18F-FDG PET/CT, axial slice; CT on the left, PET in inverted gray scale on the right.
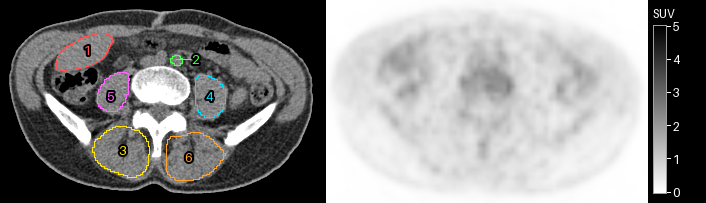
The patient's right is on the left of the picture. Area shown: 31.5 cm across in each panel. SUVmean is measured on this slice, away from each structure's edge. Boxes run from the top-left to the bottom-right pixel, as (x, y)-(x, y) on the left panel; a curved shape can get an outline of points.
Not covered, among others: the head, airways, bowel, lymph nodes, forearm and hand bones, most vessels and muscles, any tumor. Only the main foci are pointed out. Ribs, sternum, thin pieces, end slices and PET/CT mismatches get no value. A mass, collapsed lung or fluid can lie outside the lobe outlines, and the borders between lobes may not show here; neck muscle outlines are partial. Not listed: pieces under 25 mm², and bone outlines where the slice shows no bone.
Lower abdomen, at the iliac crests.
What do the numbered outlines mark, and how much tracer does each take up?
1: liver, SUVmean about 1.5
2: left common iliac artery
3: right deep back muscles, SUVmean about 0.7
4: left psoas, SUVmean about 0.7
5: right psoas, SUVmean about 0.7
6: left deep back muscles, SUVmean about 0.6
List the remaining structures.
Right common iliac artery: (157, 50)-(166, 60)
Left ilium: outline (272, 103) (276, 103) (276, 106) (262, 125) (236, 145) (226, 145) (224, 141) (230, 132); SUVmean about 1.0
Right ilium: outline (44, 92) (82, 119) (89, 132) (88, 145) (84, 145) (50, 109); SUVmean about 1.0
Vertebrae (parts of two levels): (132, 66)-(189, 103) and (134, 110)-(139, 123) and outline (143, 113) (157, 124) (174, 115) (180, 124) (179, 131) (169, 129) (162, 136) (159, 155) (152, 155) (154, 138) (149, 130) (145, 126) (135, 126) and (174, 113)-(185, 129); SUVmean about 1.9